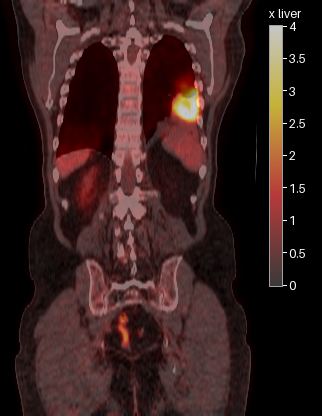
PET/CT with FDG, coronal view; PET fused with CT.
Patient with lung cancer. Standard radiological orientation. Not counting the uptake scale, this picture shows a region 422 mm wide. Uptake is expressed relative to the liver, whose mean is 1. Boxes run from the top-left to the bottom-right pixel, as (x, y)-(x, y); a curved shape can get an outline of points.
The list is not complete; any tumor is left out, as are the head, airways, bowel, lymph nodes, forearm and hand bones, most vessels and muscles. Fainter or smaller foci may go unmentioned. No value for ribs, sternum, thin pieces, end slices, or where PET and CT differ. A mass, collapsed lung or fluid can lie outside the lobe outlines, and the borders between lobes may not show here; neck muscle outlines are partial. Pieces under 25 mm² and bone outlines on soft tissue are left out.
The plane lies in the back part of the trunk.
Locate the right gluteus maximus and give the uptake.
At (37, 291)-(108, 415); mean uptake 0.3 times the liver's.
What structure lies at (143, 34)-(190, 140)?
Left lower lobe, mean uptake 0.5 times the liver's.
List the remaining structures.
Left gluteus maximus: (164, 285)-(227, 415); mean uptake 0.3 times the liver's
Right scapula: outline (58, 19) (61, 19) (61, 21) (63, 22) (63, 24) (64, 25) (66, 25) (66, 27) (67, 28) (77, 28) (77, 33) (67, 33) (66, 34) (66, 37) (63, 37) (62, 38) (62, 40) (61, 40) (60, 41) (60, 43) (58, 44) (57, 49) (55, 50) (55, 55) (54, 56) (54, 71) (53, 72) (53, 77) (51, 78) (51, 80) (49, 84) (49, 90) (50, 91) (50, 96) (52, 100) (52, 105) (50, 106) (50, 108) (48, 108) (48, 106) (46, 105) (46, 103) (48, 99) (48, 88) (49, 87) (49, 81) (50, 80) (51, 75) (53, 74) (53, 72) (54, 71) (54, 50) (56, 46) (57, 41) (59, 40) (59, 38) (58, 37) (58, 31) (56, 30) (56, 22) (58, 21) and (60, 0)-(63, 2); mean uptake 0.5 times the liver's
Spleen: (161, 128)-(202, 171); mean uptake 0.9 times the liver's
Right upper lobe: (76, 44)-(112, 77); mean uptake 0.3 times the liver's
Right kidney: (83, 172)-(91, 190)
Left ilium: (160, 256)-(181, 312); mean uptake 0.6 times the liver's
Left gluteus medius: (177, 263)-(195, 312); mean uptake 0.3 times the liver's
Right gluteus medius: (74, 263)-(88, 299); mean uptake 0.3 times the liver's
Left scapula: outline (207, 13) (212, 16) (212, 21) (209, 25) (209, 37) (212, 47) (211, 93) (208, 93) (211, 80) (211, 63) (210, 44) (207, 34) (204, 30) (197, 30) (196, 27) (190, 27) (188, 24) (188, 22) (202, 22); mean uptake 0.4 times the liver's
Vertebrae (parts of 17 levels): (130, 3)-(133, 12) and (130, 16)-(133, 24) and (149, 22)-(153, 27) and (126, 28)-(140, 40) and (114, 38)-(130, 49) and (135, 38)-(148, 46) and (122, 47)-(128, 65) and (134, 50)-(141, 68) and (120, 66)-(140, 83) and (119, 81)-(140, 96) and (118, 97)-(140, 115) and (116, 113)-(140, 130) and (115, 131)-(140, 146) and (115, 150)-(141, 165) and (116, 169)-(120, 180) and (136, 169)-(141, 180) and (109, 188)-(156, 218) and (139, 203)-(145, 218) and (113, 206)-(119, 215) and (100, 213)-(102, 218) and (124, 216)-(133, 227) and (118, 228)-(119, 234) and (115, 228)-(117, 234) and (128, 231)-(132, 249) and (118, 244)-(123, 255) and (131, 250)-(135, 259) and (131, 263)-(135, 274); mean uptake 0.8 times the liver's
Left hip bone: (164, 338)-(167, 346)
Left deep back muscles: (136, 206)-(169, 268) and (136, 3)-(152, 33); mean uptake 0.3 times the liver's
Left ribs: (164, 22)-(182, 30) and (150, 34)-(160, 43) and (186, 44)-(195, 52) and (142, 50)-(148, 58) and (192, 63)-(199, 71) and (141, 63)-(143, 71) and (195, 81)-(201, 90) and (197, 97)-(203, 108) and (197, 116)-(201, 127) and (201, 138)-(206, 149) and (199, 166)-(205, 177) and (191, 194)-(196, 202)
Sacrum: (104, 278)-(161, 312); mean uptake 0.5 times the liver's
Right ilium: (86, 260)-(105, 315); mean uptake 0.6 times the liver's
Right lower lobe: (56, 56)-(118, 155); mean uptake 0.4 times the liver's
Liver: (59, 150)-(89, 177); mean uptake on this slice 1.1 times the whole liver's mean
Right clavicle: (64, 0)-(80, 5)
Right ribs: (82, 28)-(98, 40) and (102, 38)-(112, 46) and (114, 50)-(120, 55) and (70, 53)-(80, 62) and (118, 63)-(121, 71) and (66, 69)-(73, 77) and (61, 84)-(67, 93) and (60, 97)-(65, 108) and (57, 116)-(62, 124) and (53, 138)-(57, 149) and (112, 153)-(113, 159) and (53, 169)-(57, 180) and (62, 200)-(66, 209)
Right deep back muscles: (95, 219)-(126, 274) and (110, 3)-(128, 37); mean uptake 0.4 times the liver's
An area of increased uptake lies in the chest, left of the midline, covering (171, 81)-(199, 121); peak over 4 x liver, where the scale ends.
Further areas of uptake in the abdomen or pelvis: (122, 328)-(127, 340) and (122, 316)-(124, 321); brightest of these: peak uptake 2.3 times the liver's mean.